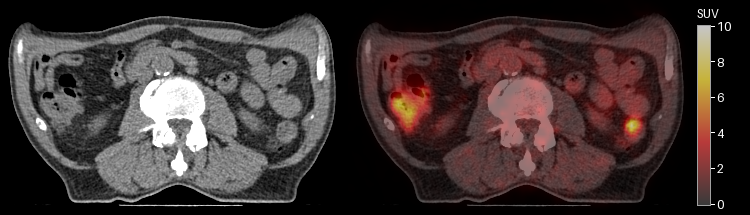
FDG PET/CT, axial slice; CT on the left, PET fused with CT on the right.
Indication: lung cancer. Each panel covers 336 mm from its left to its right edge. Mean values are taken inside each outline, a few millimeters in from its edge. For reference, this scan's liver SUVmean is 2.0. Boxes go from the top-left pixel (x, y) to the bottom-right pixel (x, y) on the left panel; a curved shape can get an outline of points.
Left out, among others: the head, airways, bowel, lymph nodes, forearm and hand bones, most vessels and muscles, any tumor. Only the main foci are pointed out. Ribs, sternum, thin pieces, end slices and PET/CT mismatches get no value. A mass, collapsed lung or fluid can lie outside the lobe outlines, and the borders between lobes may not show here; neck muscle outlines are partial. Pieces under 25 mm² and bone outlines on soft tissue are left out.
Abdomen.
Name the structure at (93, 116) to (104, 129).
Right kidney.
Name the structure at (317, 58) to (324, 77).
Left rib.
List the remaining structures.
Right deep back muscles: (102, 142) to (170, 188); SUVmean about 0.8
Aorta: (151, 56) to (173, 74); SUVmean about 1.8, similar to the liver
Left psoas: (208, 90) to (235, 134); SUVmean about 0.8
Inferior vena cava: (139, 69) to (152, 81)
Right psoas: (120, 92) to (144, 134); SUVmean about 0.8
Left kidney: (240, 110) to (258, 128)
Left deep back muscles: (190, 144) to (256, 186); SUVmean about 1.0
Right rib: (36, 118) to (45, 128)
Vertebrae (parts of two levels): (140, 78) to (206, 148) and (163, 130) to (173, 143) and (187, 133) to (198, 151) and (171, 153) to (186, 174); SUVmean about 1.7
There is also increased uptake at (44, 89) to (78, 127) (peak SUV 7.6 in this picture), outside the named organs. Uptake is also increased at (277, 117) to (291, 134) (peak SUV 8.6 in this picture).